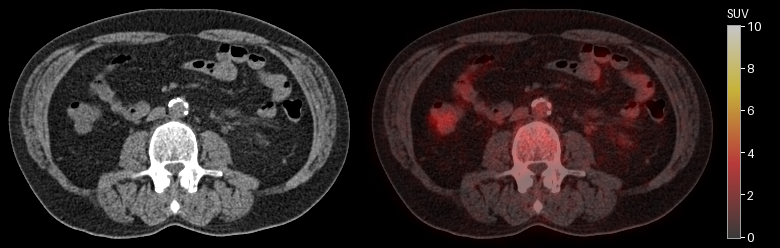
[18F]FDG PET/CT, axial view; CT on the left, PET fused with CT on the right.
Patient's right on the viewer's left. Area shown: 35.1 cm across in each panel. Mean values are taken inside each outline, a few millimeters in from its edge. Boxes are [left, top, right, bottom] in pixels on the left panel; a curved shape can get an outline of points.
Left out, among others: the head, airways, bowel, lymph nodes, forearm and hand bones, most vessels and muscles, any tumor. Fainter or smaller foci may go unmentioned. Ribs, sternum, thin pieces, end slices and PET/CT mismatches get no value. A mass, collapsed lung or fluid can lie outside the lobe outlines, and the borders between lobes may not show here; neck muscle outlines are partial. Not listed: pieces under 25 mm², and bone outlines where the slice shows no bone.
The slice passes through the abdomen.
Aorta, [168, 98, 187, 117], SUVmean 2.2. Inferior vena cava at [148, 106, 164, 119]. Left deep back muscles [183, 178, 249, 222]: SUVmean 0.6. Right deep back muscles, [103, 183, 169, 222], SUVmean 0.6. The left psoas is at [200, 131, 229, 167], SUVmean 0.8. Right psoas [122, 131, 145, 168]: SUVmean 1.0. Vertebrae (parts of two levels), [133, 122, 221, 191] and [162, 177, 169, 187] and [182, 177, 187, 187] and [171, 202, 178, 210], SUVmean 2.3.